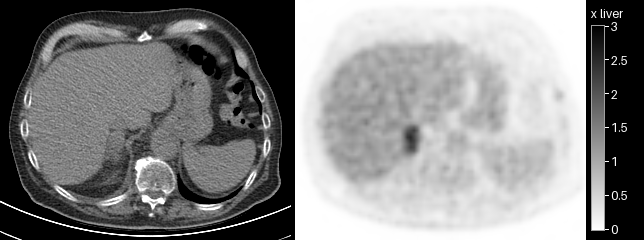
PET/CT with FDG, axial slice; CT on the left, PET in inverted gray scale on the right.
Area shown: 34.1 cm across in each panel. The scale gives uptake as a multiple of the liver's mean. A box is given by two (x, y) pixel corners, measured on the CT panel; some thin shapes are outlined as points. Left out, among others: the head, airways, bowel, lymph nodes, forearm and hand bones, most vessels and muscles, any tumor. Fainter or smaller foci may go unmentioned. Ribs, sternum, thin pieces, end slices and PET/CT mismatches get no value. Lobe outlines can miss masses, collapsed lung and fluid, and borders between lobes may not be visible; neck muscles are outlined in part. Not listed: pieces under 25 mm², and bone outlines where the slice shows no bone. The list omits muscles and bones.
Level of the lung bases and upper abdomen.
[{"structure": "right adrenal gland", "location": "(115, 154)-(119, 159)"}, {"structure": "liver", "location": "(28, 43)-(174, 184)", "uptake": "mean uptake on this slice 1.1 times the whole liver's mean outside the focus"}, {"structure": "left lower lobe", "location": "outline (178, 178) (183, 186) (192, 194) (205, 199) (219, 200) (218, 202) (202, 203) (184, 197) (179, 190) and (227, 191)-(237, 198) and (237, 69)-(244, 75) and (254, 90)-(258, 100)"}, {"structure": "spleen", "location": "(183, 139)-(255, 191)", "uptake": "mean uptake 0.8 times the liver's"}, {"structure": "stomach", "location": "(163, 66)-(212, 140)", "uptake": "mean uptake 0.9 times the liver's"}, {"structure": "aorta", "location": "(150, 134)-(177, 158)", "uptake": "mean uptake 0.8 times the liver's"}, {"structure": "inferior vena cava", "location": "(110, 118)-(128, 134)"}]
A focus of increased uptake lies at the edge of the liver, at (111, 128)-(120, 149); peak uptake 2.5 times the liver's mean.